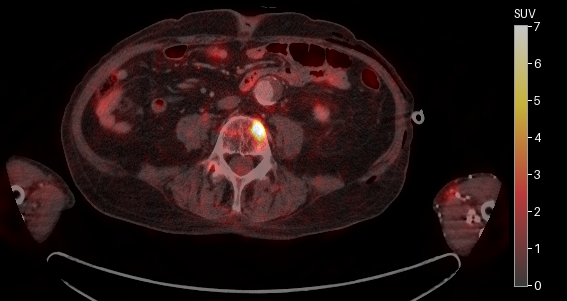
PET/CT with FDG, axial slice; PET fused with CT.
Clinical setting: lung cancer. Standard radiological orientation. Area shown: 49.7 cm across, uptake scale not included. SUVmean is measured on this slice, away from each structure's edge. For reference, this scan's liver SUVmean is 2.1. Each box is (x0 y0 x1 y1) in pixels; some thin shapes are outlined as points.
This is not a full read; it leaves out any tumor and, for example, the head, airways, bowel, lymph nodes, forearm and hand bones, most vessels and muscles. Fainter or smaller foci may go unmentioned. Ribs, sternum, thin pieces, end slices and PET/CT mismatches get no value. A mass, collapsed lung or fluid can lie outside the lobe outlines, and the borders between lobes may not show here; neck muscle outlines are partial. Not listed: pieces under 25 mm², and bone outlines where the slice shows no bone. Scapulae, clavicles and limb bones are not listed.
Abdominal level.
On this slice:
- Left kidney: (314 106 328 120)
- Aorta: (254 79 274 103); SUVmean 1.2, below the liver
- Inferior vena cava: (218 95 239 108)
- Left deep back muscles: (246 178 305 222); SUVmean 0.7
- Right deep back muscles: (171 172 230 217); SUVmean 0.7
- Left psoas: (274 116 302 155); SUVmean 0.7
- Right psoas: (178 115 211 148); SUVmean 0.7
- Vertebra: outline 234,116 248,116 262,124 270,161 274,162 273,168 262,177 252,178 242,187 239,211 232,209 235,197 232,182 222,172 212,175 215,172 213,163 208,171 201,163 214,151 221,129; SUVmean 1.4 away from the focus
A focus of increased uptake lies in the spine, at (250 121 265 140); peak above SUV 7, the top of the scale.